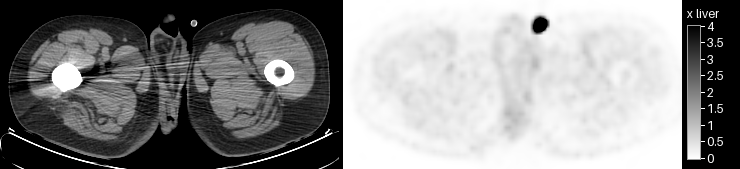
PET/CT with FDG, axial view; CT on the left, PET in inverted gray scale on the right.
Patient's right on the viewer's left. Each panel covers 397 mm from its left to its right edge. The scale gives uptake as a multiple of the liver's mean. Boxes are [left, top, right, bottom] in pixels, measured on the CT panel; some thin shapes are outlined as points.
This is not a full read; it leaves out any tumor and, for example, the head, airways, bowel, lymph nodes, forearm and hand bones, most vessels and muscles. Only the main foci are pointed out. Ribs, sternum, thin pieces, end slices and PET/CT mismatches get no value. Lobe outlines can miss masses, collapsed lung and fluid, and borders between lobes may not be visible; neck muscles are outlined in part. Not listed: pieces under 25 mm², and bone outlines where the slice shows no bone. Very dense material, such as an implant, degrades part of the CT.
Upper thighs.
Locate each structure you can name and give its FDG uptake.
On this slice:
Left gluteus maximus: [253, 111, 272, 131]
Right gluteus maximus: [61, 104, 106, 137]; about 0.4 x liver
Left femur: [264, 59, 293, 85]; about 0.3 x liver
Right femur: [52, 63, 81, 91]; about 0.3 x liver
There is a focus of increased uptake in the region below the hip bones, left of the midline (peak above the display maximum of 4 x liver), at [189, 16, 205, 33].